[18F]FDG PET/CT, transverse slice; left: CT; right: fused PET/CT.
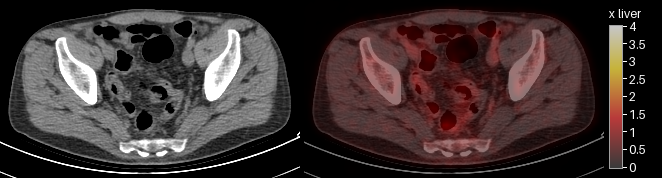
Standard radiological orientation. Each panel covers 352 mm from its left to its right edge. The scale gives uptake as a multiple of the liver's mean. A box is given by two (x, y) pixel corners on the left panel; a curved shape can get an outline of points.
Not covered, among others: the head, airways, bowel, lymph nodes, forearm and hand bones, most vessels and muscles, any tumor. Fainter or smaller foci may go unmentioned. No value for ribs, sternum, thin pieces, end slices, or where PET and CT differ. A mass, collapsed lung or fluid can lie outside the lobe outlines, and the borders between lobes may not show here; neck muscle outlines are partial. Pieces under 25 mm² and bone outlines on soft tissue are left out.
Pelvic level.
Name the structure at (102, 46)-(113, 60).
Right external iliac vein.
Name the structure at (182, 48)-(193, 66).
Left external iliac vein.
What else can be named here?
Right iliopsoas muscle: (50, 31)-(101, 67); about 0.4 x liver
Right external iliac artery: (97, 40)-(104, 47)
Left iliopsoas muscle: (193, 20)-(242, 65); about 0.3 x liver
Left iliac bone: (205, 30)-(240, 100); about 0.5 x liver
Left gluteus maximus: outline (263, 98) (270, 101) (270, 111) (263, 120) (229, 130) (199, 147) (191, 145) (193, 138) (216, 117); about 0.3 x liver
Left external iliac artery: (186, 39)-(194, 48)
Right gluteus medius: (24, 55)-(60, 107); about 0.3 x liver
Left gluteus medius: outline (260, 41) (269, 46) (274, 60) (274, 81) (271, 88) (256, 98) (220, 110) (220, 105) (232, 92) (258, 69); about 0.3 x liver
Right iliac bone: (56, 38)-(96, 104); about 0.6 x liver
Left gluteus minimus: outline (249, 36) (258, 42) (255, 62) (241, 81) (228, 90) (244, 61) (244, 41); about 0.3 x liver
Right gluteus minimus: outline (42, 46) (50, 49) (56, 72) (72, 89) (76, 98) (61, 92) (47, 79) (39, 55); about 0.4 x liver
Right gluteus maximus: outline (29, 102) (91, 122) (114, 140) (118, 151) (112, 153) (88, 140) (49, 131) (36, 125) (28, 113); about 0.3 x liver
Sacrum: (120, 139)-(185, 156); about 0.6 x liver